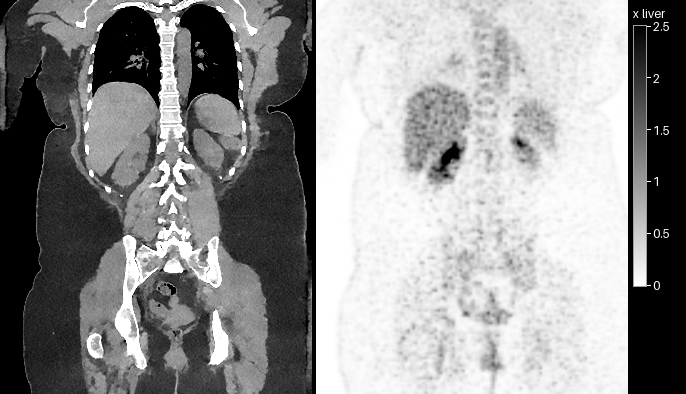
PET/CT with FDG, coronal view; left: CT; right: PET, darker meaning more uptake.
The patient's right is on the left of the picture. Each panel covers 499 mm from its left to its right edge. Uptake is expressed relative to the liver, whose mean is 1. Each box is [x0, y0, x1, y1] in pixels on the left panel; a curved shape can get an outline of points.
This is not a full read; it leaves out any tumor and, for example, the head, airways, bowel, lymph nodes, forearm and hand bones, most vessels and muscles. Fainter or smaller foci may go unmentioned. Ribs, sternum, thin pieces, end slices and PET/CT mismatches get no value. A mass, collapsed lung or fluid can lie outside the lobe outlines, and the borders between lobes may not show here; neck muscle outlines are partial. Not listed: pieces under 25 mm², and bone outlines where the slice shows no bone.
The plane lies in the back part of the trunk.
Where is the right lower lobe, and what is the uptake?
At [91, 34, 160, 104]; mean uptake 0.3 times the liver's.
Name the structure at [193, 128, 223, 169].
Left kidney, mean uptake 1.1 times the liver's.
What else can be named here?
Right gluteus maximus: [80, 280, 93, 329] and [85, 361, 105, 393]; mean uptake 0.2 times the liver's
Left ribs: [185, 0, 198, 5] and [216, 6, 223, 12] and [175, 16, 179, 23] and [230, 24, 234, 30] and [235, 43, 239, 52] and [237, 61, 240, 70] and [238, 80, 241, 89] and [239, 100, 242, 108] and [242, 121, 245, 130] and [241, 146, 243, 154] and [183, 146, 187, 153] and [229, 168, 234, 174]
Right gluteus medius: [92, 240, 125, 325]; mean uptake 0.2 times the liver's
Right deep back muscles: [138, 194, 168, 238] and [147, 0, 158, 2]; mean uptake 0.2 times the liver's
Aorta: [177, 28, 191, 95]; mean uptake 0.9 times the liver's
Left gluteus medius: [218, 244, 232, 283]; mean uptake 0.2 times the liver's
Left deep back muscles: [177, 176, 217, 243] and [172, 0, 178, 2]; mean uptake 0.2 times the liver's
Left lower lobe: [188, 35, 238, 107]; mean uptake 0.3 times the liver's
Right femur: [86, 333, 103, 358]; mean uptake 0.2 times the liver's
Liver: [87, 80, 154, 174]; mean uptake on this slice 1.0 times the whole liver's mean
Left gluteus maximus: [232, 263, 265, 393]; mean uptake 0.2 times the liver's
Right gluteus minimus: [112, 311, 114, 315]
Right ilium, acetabulum and ischium: outline 124,234 128,234 134,239 132,259 137,266 137,285 132,290 130,300 132,313 137,324 137,342 145,358 146,364 143,368 138,367 138,359 135,354 131,350 128,352 126,339 122,337 114,323 115,314 122,300 122,286 124,271 126,270 126,251 121,239; mean uptake 0.4 times the liver's
Right ribs: [113, 3, 147, 9] and [154, 18, 157, 24] and [96, 23, 102, 30] and [90, 45, 95, 53] and [88, 64, 92, 74] and [88, 83, 91, 92] and [87, 101, 90, 110] and [84, 121, 87, 132] and [85, 145, 88, 153] and [157, 146, 159, 153] and [89, 170, 93, 175] and [105, 186, 109, 190]
Sacrum: [133, 245, 165, 282] and [180, 248, 207, 279] and [164, 259, 182, 270]; mean uptake 0.6 times the liver's
Left ilium: [206, 235, 221, 287]; mean uptake 0.5 times the liver's
Left upper lobe: [180, 4, 233, 43]; mean uptake 0.2 times the liver's
Right kidney: [112, 133, 150, 185]; mean uptake 1.8 times the liver's
Right scapula: outline 91,0 95,0 92,4 88,6 85,11 85,22 83,27 79,27 76,23 76,20 83,19 84,9 90,3
Left scapula: outline 235,0 238,0 242,4 245,9 246,19 250,25 256,28 256,32 250,34 250,31 244,18 243,6
Left hip bone: [208, 309, 228, 364]; mean uptake 0.4 times the liver's
Right adrenal gland: [149, 119, 154, 130]
Right upper lobe: [94, 5, 156, 54]; mean uptake 0.2 times the liver's
Vertebrae (parts of 17 levels): [158, 0, 172, 4] and [170, 0, 185, 9] and [147, 3, 160, 10] and [158, 18, 176, 30] and [160, 31, 174, 42] and [160, 44, 172, 54] and [161, 55, 172, 67] and [161, 69, 174, 79] and [160, 80, 177, 93] and [160, 94, 179, 105] and [160, 109, 181, 120] and [160, 123, 181, 137] and [159, 140, 167, 150] and [179, 141, 182, 149] and outline 178,159 181,159 183,163 193,165 192,167 180,168 178,170 179,180 177,180 174,173 174,166 and [159, 160, 168, 179] and [179, 174, 185, 183] and [151, 175, 163, 185] and [163, 183, 181, 200] and [159, 195, 163, 203] and [182, 195, 186, 200] and [168, 201, 177, 213] and [158, 215, 163, 222] and outline 173,220 174,225 177,226 180,230 184,228 185,230 182,238 176,229 171,229 167,237 165,237 163,228 164,226 167,230 and [158, 230, 162, 238] and [186, 230, 189, 237] and [160, 236, 186, 248]; mean uptake 0.6 times the liver's
Spleen: [196, 93, 240, 134]; mean uptake 0.7 times the liver's
Increased uptake in or close to the left kidney lies at [201, 140, 207, 145]; peak above 2.5 times the liver's mean, the top of the scale. On PET there is increased uptake at [119, 143, 143, 172], in or next to the right kidney (peak above 2.5 times the liver's mean, the top of the scale).